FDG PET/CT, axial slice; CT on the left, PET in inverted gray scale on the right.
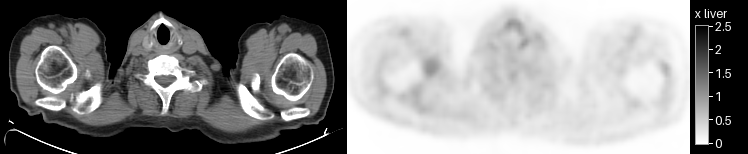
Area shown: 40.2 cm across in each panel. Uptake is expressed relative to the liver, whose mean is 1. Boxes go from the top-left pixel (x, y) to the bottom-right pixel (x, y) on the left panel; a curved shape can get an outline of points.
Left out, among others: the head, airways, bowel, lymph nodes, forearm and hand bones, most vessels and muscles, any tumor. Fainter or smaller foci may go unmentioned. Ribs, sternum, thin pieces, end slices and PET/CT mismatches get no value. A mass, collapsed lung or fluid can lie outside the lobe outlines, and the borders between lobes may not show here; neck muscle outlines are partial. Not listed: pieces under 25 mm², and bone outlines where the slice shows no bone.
Level of the lower cervical spine.
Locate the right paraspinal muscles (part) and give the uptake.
At (135, 88) to (157, 110); about 0.5 x liver.
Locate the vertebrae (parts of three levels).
At (148, 55) to (175, 65) and outline (174, 61) (182, 69) (193, 71) (194, 74) (188, 78) (186, 87) (176, 89) (171, 94) (167, 110) (163, 113) (163, 102) (159, 94) (136, 75) (148, 75) (149, 66) and (187, 81) to (201, 91).
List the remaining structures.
Left paraspinal muscles (part): (172, 92) to (194, 114); about 0.4 x liver
Left scapula: (282, 107) to (308, 119) and (253, 76) to (259, 89)
Right humerus: (35, 46) to (76, 94); about 0.2 x liver
Right lobe of the thyroid: (143, 37) to (149, 49)
Right scapula: (37, 95) to (65, 109); about 0.4 x liver
Left clavicle: (240, 86) to (266, 118); about 0.2 x liver
Left humerus: (271, 53) to (312, 100); about 0.1 x liver
Right clavicle: (71, 85) to (100, 112); about 0.5 x liver